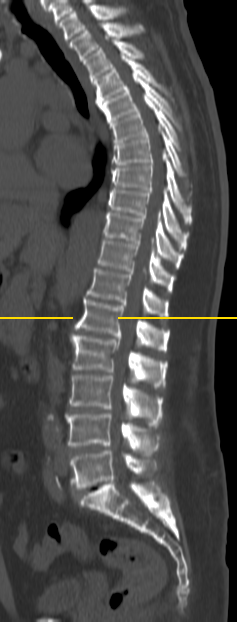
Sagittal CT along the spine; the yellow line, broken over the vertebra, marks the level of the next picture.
The line runs through the body of L1.
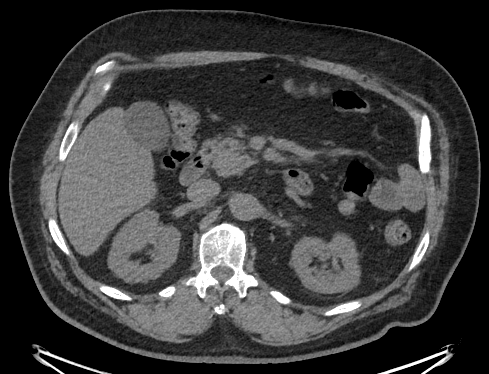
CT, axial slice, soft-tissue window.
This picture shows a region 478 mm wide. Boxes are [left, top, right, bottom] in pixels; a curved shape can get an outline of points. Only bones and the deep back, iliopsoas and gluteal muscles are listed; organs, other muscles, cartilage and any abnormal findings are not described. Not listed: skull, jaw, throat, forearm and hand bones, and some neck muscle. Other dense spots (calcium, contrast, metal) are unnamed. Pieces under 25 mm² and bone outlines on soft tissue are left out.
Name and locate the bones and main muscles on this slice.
Labeled structures:
- Part of T12: [216, 306, 222, 312]
- L1 vertebra: [187, 225, 256, 296]
- Left 9th rib: [421, 160, 429, 171]
- Left 10th rib: [410, 233, 428, 268]
- Left 11th rib: [327, 303, 358, 314]
- Left 12th rib: [271, 292, 288, 302]
- Right 9th rib: [60, 124, 76, 159]
- Right 10th rib: [49, 220, 67, 253]
- Right 11th rib: [101, 287, 129, 299]
- Right 12th rib: [159, 287, 174, 295]
- Left deep back muscles: [230, 291, 313, 341]
- Right deep back muscles: [132, 291, 213, 336]